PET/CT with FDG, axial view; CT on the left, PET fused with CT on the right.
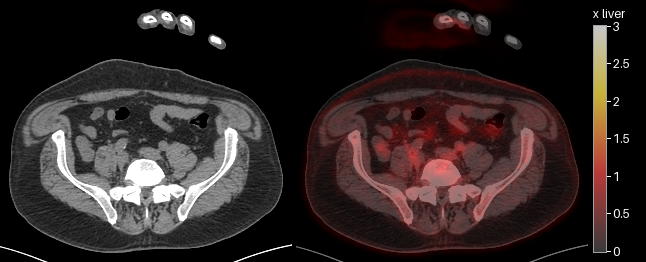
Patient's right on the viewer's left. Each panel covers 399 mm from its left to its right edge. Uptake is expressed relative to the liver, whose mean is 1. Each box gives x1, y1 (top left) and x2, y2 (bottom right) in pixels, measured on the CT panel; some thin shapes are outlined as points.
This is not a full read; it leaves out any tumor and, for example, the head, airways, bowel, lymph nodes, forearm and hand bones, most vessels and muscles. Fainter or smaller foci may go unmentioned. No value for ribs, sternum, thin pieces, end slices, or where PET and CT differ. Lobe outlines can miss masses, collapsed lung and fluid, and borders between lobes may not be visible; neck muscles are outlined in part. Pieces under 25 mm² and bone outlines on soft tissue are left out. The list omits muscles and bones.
Pelvis.
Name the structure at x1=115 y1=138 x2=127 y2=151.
Right iliac artery, mean uptake 0.5 times the liver's.
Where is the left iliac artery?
At x1=158 y1=141 x2=167 y2=150.
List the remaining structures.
Left iliac vein: x1=139 y1=146 x2=160 y2=160; mean uptake 0.7 times the liver's
Right iliac vein: x1=117 y1=152 x2=127 y2=165; mean uptake 0.7 times the liver's